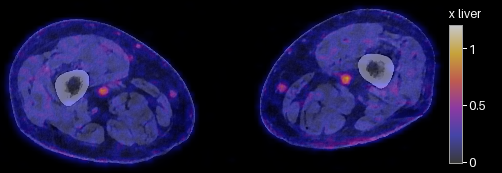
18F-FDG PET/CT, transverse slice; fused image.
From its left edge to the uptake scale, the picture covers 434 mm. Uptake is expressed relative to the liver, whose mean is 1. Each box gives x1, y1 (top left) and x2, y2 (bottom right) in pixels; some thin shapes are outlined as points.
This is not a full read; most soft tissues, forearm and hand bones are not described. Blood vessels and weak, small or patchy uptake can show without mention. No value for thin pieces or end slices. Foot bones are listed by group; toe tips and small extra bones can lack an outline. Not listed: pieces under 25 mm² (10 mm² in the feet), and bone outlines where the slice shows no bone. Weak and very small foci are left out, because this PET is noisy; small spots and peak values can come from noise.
The slice passes through the thighs.
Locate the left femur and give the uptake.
At x1=359 y1=53 x2=393 y2=88; about 0.1 x liver.
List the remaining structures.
Right femur: x1=55 y1=69 x2=89 y2=105; about 0.1 x liver